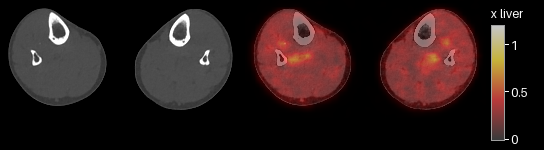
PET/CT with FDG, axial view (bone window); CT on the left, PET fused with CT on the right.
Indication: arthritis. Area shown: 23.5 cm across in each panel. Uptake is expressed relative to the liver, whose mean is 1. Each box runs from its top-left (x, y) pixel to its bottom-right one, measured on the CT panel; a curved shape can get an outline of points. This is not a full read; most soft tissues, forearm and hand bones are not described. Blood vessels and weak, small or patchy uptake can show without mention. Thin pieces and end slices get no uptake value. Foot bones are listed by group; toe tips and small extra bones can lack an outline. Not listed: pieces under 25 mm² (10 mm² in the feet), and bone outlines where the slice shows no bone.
Lower legs.
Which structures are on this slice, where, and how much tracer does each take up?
Left fibula at (200, 49) to (210, 65). The right fibula is at (31, 49) to (41, 65). Left tibia, (169, 12) to (190, 47), mean uptake 0.1 times the liver's. Right tibia, (48, 11) to (68, 45), mean uptake 0.1 times the liver's.